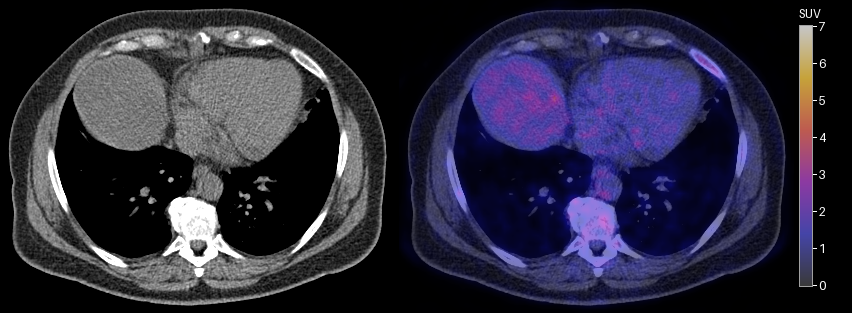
FDG PET/CT, axial slice; left: CT; right: fused PET/CT.
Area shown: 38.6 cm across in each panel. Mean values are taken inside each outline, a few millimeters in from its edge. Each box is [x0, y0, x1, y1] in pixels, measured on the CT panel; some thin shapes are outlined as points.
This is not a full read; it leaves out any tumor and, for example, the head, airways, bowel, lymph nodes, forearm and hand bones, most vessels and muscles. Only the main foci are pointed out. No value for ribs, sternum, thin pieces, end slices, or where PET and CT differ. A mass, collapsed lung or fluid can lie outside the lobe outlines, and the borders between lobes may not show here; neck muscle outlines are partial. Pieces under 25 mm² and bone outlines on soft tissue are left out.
Lower chest and upper abdomen.
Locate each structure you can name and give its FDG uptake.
The liver is at [74, 54, 168, 150], SUVmean 1.9. The left lower lobe is at [217, 126, 339, 255], SUVmean 0.6, well below the liver. The right lower lobe is at [57, 96, 191, 258], SUVmean 0.5, well below the liver. Left upper lobe at [297, 89, 336, 130]. Myocardium, outline 272,64 284,64 296,72 302,87 301,98 283,139 267,154 250,158 238,146 250,143 270,130 291,90 290,75 283,71 273,74 232,122 227,135 221,132 219,120 222,111, SUVmean 1.3, below the liver. Right atrium [171, 102, 211, 147] and [169, 88, 178, 96]: SUVmean 1.6, below the liver. Left ventricle [228, 72, 291, 145]: SUVmean 1.5, below the liver. The right ventricle is at [187, 58, 266, 115], SUVmean 1.5, below the liver. Aorta, [197, 172, 224, 201], SUVmean 1.5, below the liver. Inferior vena cava: [174, 132, 204, 155]. Left deep back muscles, [206, 259, 250, 279], SUVmean 0.9. Right deep back muscles [140, 259, 193, 282]: SUVmean 0.8. Vertebrae (parts of three levels): [186, 200, 214, 218] and [205, 245, 216, 253] and [181, 246, 191, 253] and [180, 253, 216, 265] and [195, 268, 202, 275]. Right ribs at outline 49,151 53,154 57,176 67,200 67,212 61,205 52,182 49,170 and [164, 236, 182, 255] and [94, 248, 127, 265]. Left ribs at outline 292,49 308,57 321,69 327,81 300,64 295,59 and [337, 132, 347, 176] and [291, 213, 324, 253] and [214, 235, 241, 258].